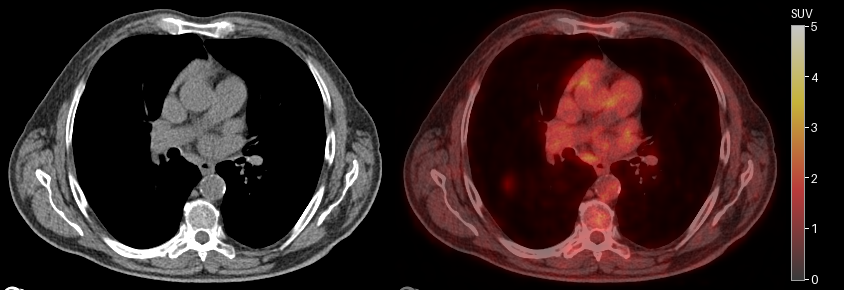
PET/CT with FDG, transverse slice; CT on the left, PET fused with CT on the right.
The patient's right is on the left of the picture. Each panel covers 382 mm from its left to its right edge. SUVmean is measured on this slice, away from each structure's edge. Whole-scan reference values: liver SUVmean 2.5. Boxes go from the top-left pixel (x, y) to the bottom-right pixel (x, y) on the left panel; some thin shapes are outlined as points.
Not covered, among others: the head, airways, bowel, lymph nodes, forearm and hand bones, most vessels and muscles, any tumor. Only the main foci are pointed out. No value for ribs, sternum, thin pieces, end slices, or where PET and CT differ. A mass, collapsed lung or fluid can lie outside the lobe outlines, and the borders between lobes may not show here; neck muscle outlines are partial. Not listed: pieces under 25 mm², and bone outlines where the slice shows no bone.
Chest.
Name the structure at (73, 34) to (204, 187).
Right upper lobe, SUVmean 0.3, well below the liver.
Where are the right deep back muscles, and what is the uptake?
At (160, 251) to (198, 269); SUVmean 0.8.
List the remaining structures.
Right scapula: outline (37, 170) (47, 174) (50, 178) (49, 188) (53, 204) (69, 221) (80, 228) (82, 234) (54, 209) (49, 199) (48, 190) (36, 176)
Pulmonary artery: outline (228, 77) (235, 77) (246, 88) (241, 106) (226, 118) (202, 124) (183, 144) (156, 152) (151, 146) (154, 134) (201, 125) (213, 104) (214, 88) and (251, 157) to (261, 164); SUVmean 1.8, below the liver
Aorta: (179, 80) to (212, 112) and (199, 174) to (226, 199); SUVmean 1.7, below the liver
Left ribs: (310, 63) to (330, 109) and (325, 133) to (333, 164) and outline (322, 188) (320, 201) (312, 216) (303, 229) (280, 249) (293, 233) (297, 220) (301, 218) (311, 200) and (218, 228) to (223, 239)
Sternum: (177, 20) to (217, 36)
Left scapula: outline (354, 161) (358, 166) (355, 179) (346, 189) (341, 200) (318, 223) (320, 216) (341, 197) (346, 185) (346, 175) (352, 169)
Right ribs: outline (82, 85) (84, 87) (76, 103) (75, 113) (73, 114) (72, 135) (67, 149) (68, 116) (70, 115) (76, 91) and (70, 176) to (87, 216) and outline (183, 224) (186, 233) (184, 239) (164, 255) (143, 258) (122, 255) (107, 241) (112, 240) (134, 250) (152, 250) (173, 239)
Left deep back muscles: (208, 253) to (243, 270); SUVmean 0.9
Vertebrae (parts of two levels): (170, 200) to (233, 258) and (199, 251) to (206, 259); SUVmean 1.6
Left upper lobe: (205, 39) to (324, 155); SUVmean 0.3, well below the liver
Left lower lobe: (216, 133) to (324, 247); SUVmean 0.4, well below the liver
Right lower lobe: (82, 153) to (199, 247); SUVmean 0.5, well below the liver